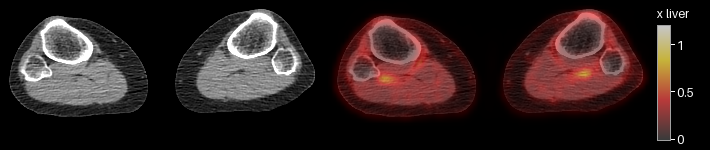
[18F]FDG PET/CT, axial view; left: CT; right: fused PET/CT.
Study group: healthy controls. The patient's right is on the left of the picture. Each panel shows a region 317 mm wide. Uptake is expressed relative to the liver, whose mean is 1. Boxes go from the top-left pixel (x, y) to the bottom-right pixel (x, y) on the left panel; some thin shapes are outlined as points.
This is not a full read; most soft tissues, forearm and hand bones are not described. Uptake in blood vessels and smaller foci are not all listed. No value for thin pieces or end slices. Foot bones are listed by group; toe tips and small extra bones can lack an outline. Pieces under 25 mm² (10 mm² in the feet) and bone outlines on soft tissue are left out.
The slice passes through the lower legs.
Left fibula, (272, 50) to (297, 74), about 0.1 x liver. The right fibula is at (22, 57) to (50, 81), about 0.1 x liver. Left tibia, (227, 12) to (277, 58), about 0.1 x liver. Right tibia, (40, 19) to (92, 64), about 0.1 x liver.